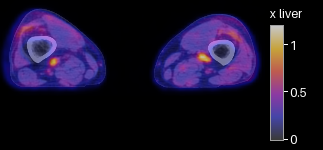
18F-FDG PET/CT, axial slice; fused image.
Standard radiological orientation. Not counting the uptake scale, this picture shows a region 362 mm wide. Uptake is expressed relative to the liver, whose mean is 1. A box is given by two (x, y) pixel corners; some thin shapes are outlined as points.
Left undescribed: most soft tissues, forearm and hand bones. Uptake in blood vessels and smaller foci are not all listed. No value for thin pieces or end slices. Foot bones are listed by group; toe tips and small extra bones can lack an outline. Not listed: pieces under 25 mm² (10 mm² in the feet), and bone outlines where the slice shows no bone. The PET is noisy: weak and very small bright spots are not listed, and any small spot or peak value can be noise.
Thighs.
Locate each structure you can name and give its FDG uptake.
Left femur, (208, 40)-(234, 64), mean uptake 0.1 times the liver's. The right femur is at (27, 36)-(56, 62), mean uptake 0.1 times the liver's.